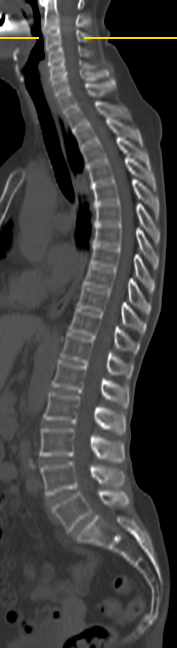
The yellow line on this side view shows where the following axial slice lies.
Level: C3.
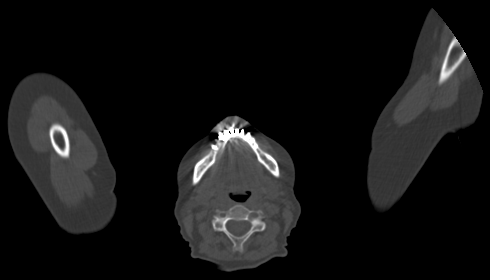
Transverse CT slice, bone window.
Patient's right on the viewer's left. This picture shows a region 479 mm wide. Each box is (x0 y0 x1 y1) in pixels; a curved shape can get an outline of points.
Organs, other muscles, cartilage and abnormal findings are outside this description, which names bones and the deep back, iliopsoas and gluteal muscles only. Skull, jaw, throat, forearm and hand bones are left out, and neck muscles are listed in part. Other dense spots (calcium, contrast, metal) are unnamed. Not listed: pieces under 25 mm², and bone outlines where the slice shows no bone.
[{"structure": "C3 vertebra", "location": "(213 204 264 251)"}, {"structure": "left humerus", "location": "(438 36 464 85)"}, {"structure": "right humerus", "location": "(49 121 69 157)"}]